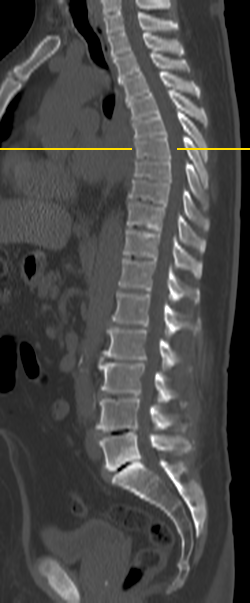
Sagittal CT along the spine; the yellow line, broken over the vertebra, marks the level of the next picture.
The slice is at T7.
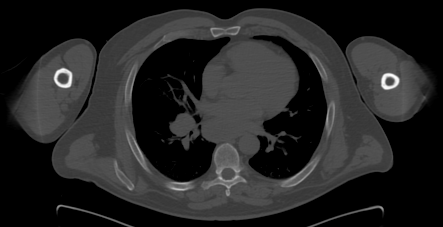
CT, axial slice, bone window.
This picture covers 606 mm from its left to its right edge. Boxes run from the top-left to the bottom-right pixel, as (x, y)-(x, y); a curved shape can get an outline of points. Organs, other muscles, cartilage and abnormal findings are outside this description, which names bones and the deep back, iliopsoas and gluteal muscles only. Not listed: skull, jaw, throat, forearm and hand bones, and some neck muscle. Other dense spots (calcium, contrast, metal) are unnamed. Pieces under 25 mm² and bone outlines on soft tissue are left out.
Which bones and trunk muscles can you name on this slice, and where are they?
[{"structure": "part of T6", "location": "(226, 189)-(229, 195)"}, {"structure": "T7 vertebra", "location": "(202, 144)-(246, 189)"}, {"structure": "sternum", "location": "(210, 26)-(240, 36)"}, {"structure": "left humerus", "location": "(380, 72)-(399, 89)"}, {"structure": "right humerus", "location": "(53, 67)-(72, 88)"}, {"structure": "right scapula", "location": "outline (115, 161) (117, 167) (132, 183) (133, 187) (131, 189) (117, 176) (114, 167)"}, {"structure": "left deep back muscles", "location": "(233, 184)-(266, 197)"}, {"structure": "right deep back muscles", "location": "(192, 185)-(224, 200)"}, {"structure": "right ribs", "location": "(155, 41)-(160, 48) and (125, 65)-(136, 105) and outline (126, 130) (133, 137) (142, 153) (150, 173) (141, 166) (136, 158) (128, 143) and (167, 181)-(193, 190)"}, {"structure": "left ribs", "location": "(309, 53)-(327, 80) and (326, 102)-(333, 137) and outline (316, 158) (318, 159) (315, 166) (301, 181) (289, 186) (278, 184) (292, 178)"}]